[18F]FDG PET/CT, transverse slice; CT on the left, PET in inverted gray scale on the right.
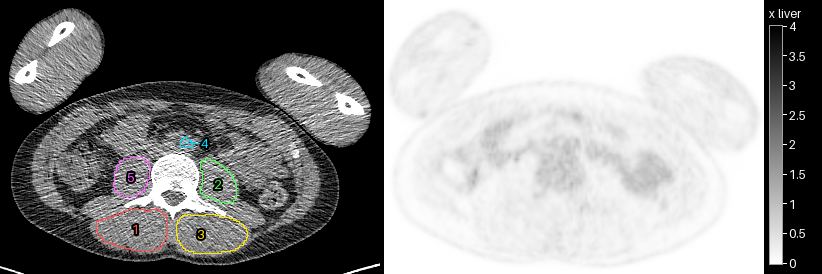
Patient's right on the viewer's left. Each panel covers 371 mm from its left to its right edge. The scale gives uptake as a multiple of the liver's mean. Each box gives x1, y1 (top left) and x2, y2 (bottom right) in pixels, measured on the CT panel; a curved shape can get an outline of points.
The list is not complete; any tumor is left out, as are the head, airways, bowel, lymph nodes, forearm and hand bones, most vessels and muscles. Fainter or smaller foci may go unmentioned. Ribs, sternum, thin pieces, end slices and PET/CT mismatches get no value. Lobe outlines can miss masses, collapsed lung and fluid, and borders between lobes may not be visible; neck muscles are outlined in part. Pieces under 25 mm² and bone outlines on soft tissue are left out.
The slice passes through the abdomen.
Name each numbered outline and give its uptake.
1: right deep back muscles, mean uptake 0.2 times the liver's
2: left psoas, mean uptake 0.2 times the liver's
3: left deep back muscles, mean uptake 0.2 times the liver's
4: aorta
5: right psoas, mean uptake 0.2 times the liver's
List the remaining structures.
Vertebra: outline 170,154 183,155 194,162 198,172 196,195 224,214 185,207 172,217 152,200 125,206 151,193 153,166 158,159; mean uptake 0.7 times the liver's